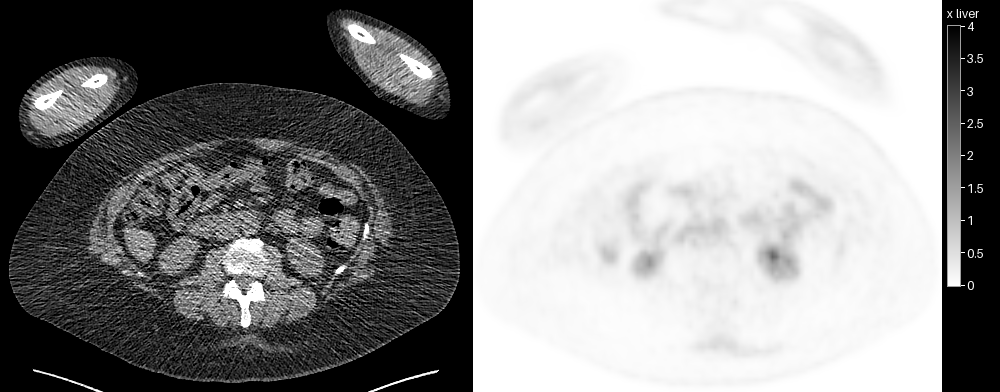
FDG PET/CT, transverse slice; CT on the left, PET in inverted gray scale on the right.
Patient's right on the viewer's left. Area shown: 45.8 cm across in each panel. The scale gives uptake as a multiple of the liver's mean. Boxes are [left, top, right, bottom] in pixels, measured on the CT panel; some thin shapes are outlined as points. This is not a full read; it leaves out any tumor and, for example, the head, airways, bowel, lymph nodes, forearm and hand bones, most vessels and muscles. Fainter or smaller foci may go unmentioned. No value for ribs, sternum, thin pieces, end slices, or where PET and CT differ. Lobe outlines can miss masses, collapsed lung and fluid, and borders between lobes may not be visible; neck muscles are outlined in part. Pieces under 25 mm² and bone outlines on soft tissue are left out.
The slice passes through the abdomen.
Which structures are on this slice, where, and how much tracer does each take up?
On this slice:
- Left kidney: [285, 238, 326, 277]; mean uptake 1.3 times the liver's
- Right kidney: [158, 237, 200, 276]; mean uptake 0.9 times the liver's
- Liver: [123, 225, 157, 263]
- Aorta: [242, 220, 260, 234]
- Inferior vena cava: [216, 228, 238, 239]
- Left deep back muscles: [252, 292, 311, 326]; mean uptake 0.2 times the liver's
- Right deep back muscles: [178, 292, 239, 325]; mean uptake 0.2 times the liver's
- Left psoas: [269, 247, 283, 281]
- Right psoas: [203, 250, 220, 280]; mean uptake 0.2 times the liver's
- Vertebrae (parts of two levels): [232, 239, 261, 252] and [231, 269, 239, 272] and [222, 281, 235, 296] and [253, 282, 263, 299] and [229, 288, 257, 326]
- Left ribs: [365, 224, 368, 237] and [335, 267, 344, 272]
On PET there is increased uptake at [297, 252, 303, 259], in or next to the left kidney (peak uptake 2.4 times the liver's mean).